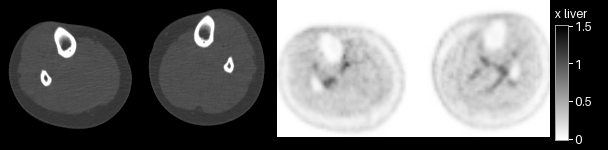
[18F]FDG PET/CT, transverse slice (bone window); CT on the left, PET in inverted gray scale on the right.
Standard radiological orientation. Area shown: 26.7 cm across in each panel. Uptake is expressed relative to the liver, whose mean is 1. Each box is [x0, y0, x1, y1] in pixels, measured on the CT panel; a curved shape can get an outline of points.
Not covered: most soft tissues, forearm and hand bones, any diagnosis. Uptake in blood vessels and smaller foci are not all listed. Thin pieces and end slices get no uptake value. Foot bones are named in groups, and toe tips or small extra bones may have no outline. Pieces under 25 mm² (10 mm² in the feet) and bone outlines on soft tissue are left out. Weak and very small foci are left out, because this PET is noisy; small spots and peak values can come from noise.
The slice passes through the lower legs.
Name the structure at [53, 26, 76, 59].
Right tibia, mean uptake 0.3 times the liver's.
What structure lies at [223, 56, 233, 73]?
Left fibula.
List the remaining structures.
Left tibia: [193, 15, 214, 48]; mean uptake 0.3 times the liver's
Right fibula: [40, 69, 51, 86]